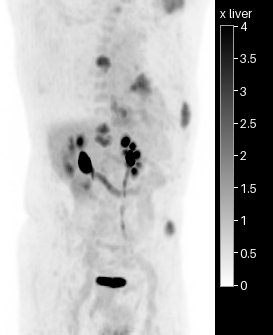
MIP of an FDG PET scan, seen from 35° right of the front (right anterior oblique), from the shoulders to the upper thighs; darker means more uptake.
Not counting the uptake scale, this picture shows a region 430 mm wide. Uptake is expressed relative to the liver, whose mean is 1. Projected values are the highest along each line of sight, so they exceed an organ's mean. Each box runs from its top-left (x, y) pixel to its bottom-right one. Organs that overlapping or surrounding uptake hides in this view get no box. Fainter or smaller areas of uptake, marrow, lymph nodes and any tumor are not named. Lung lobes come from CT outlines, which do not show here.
Organs that stand out:
- Left kidney: (111, 129) to (147, 185); peak above 4 times the liver's mean, the top of the scale
- Right kidney: (54, 130) to (93, 190); peak above 4 times the liver's mean, the top of the scale
- Urinary bladder: (93, 274) to (128, 290); peak above 4 times the liver's mean, the top of the scale
Focal uptake over the spine, at (96, 54) to (111, 68): peak uptake 3.1 times the liver's mean. A focus of increased uptake lies over the spine, at (95, 124) to (111, 148); peak uptake 3.1 times the liver's mean. An area of increased uptake lies in the chest, left of the midline, covering (128, 72) to (152, 100); peak uptake 2.8 times the liver's mean. Focal uptake in the chest, left of the midline, at (180, 102) to (190, 128): peak uptake 2.6 times the liver's mean. Focal uptake in the chest, left of the midline, at (109, 94) to (127, 118): peak uptake 2.5 times the liver's mean. A focus of increased uptake lies over the left hip bone, at (166, 222) to (173, 233); peak uptake 2.5 times the liver's mean. At the edge of a vertebra, degenerative change or muscle can take up FDG; infection, inflammation or a tumor can look the same.
Further areas of uptake project over the abdomen or pelvis at (95, 173) to (112, 190); peak uptake 2.8 times the liver's mean.